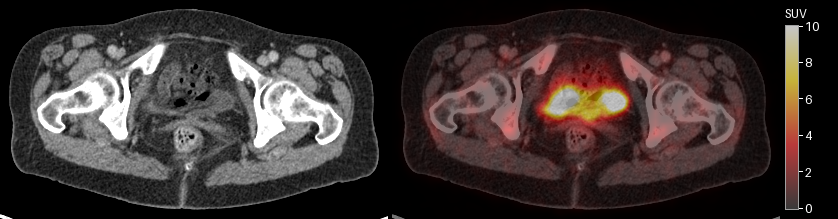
PET/CT with FDG, axial view; CT on the left, PET fused with CT on the right.
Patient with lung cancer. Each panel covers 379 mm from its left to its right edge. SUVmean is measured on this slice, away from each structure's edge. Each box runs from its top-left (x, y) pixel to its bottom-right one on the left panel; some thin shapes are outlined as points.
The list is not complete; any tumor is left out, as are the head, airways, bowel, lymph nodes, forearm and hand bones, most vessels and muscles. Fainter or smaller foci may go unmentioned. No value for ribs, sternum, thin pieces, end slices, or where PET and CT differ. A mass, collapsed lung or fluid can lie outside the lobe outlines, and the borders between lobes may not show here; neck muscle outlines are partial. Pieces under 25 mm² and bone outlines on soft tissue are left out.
Pelvis.
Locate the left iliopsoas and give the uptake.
At (281, 57) to (317, 94); SUVmean 0.8.
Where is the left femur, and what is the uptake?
At (264, 81) to (342, 144); SUVmean 0.7.
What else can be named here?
Left femoral artery: (269, 50) to (278, 62)
Right femur: (37, 73) to (118, 132); SUVmean 0.7
Right femoral vein: (115, 49) to (123, 56)
Right femoral artery: (107, 46) to (115, 54)
Right iliopsoas: (72, 49) to (103, 74); SUVmean 0.7
Left gluteus maximus: (209, 146) to (337, 185); SUVmean 0.6
Right acetabulum, superior pubic ramus and ischium: outline (159, 43) (166, 46) (152, 73) (142, 73) (138, 68) (129, 72) (129, 103) (124, 120) (126, 136) (116, 139) (99, 117) (107, 107) (124, 97) (121, 78) (125, 76) (125, 69); SUVmean 1.9
Urinary bladder: (203, 88) to (234, 115) and (161, 63) to (176, 80); peak above SUV 10, the top of the scale
Right gluteus maximus: (45, 134) to (164, 179); SUVmean 0.7
Left acetabulum, superior pubic ramus and ischium: outline (227, 52) (237, 55) (264, 77) (261, 85) (266, 85) (260, 92) (260, 102) (263, 104) (264, 101) (285, 127) (261, 146) (255, 145) (258, 133) (253, 103) (255, 83) (249, 77) (241, 80) (232, 73); SUVmean 1.5
Left femoral vein: (258, 55) to (269, 65)
Increased uptake in or close to the urinary bladder lies at (148, 82) to (236, 122); peak above SUV 10, the top of the scale.